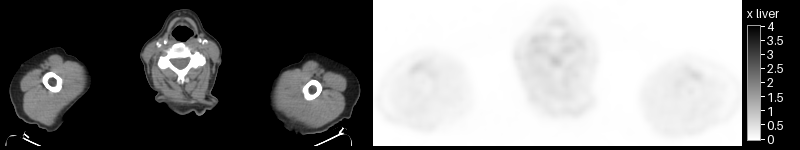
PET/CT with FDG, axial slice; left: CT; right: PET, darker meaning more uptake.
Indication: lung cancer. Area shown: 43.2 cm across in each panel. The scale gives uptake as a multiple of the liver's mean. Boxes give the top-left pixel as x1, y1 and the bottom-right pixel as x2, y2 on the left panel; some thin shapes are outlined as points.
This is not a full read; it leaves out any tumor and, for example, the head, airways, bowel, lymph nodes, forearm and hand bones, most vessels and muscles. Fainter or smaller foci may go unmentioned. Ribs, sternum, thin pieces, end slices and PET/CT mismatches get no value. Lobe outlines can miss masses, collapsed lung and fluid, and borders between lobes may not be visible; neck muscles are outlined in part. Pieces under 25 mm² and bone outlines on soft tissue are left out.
Level of the middle cervical spine.
[{"structure": "left humerus", "location": "x1=303 y1=80 x2=321 y2=99", "uptake": "mean uptake 0.3 times the liver's"}, {"structure": "right humerus", "location": "x1=43 y1=72 x2=61 y2=91", "uptake": "mean uptake 0.2 times the liver's"}, {"structure": "cervical vertebrae (parts of two levels)", "location": "x1=172 y1=43 x2=184 y2=48 and outline 170,49 175,53 187,49 191,56 198,53 204,63 190,67 183,76 183,81 179,82 179,75 173,69 168,66 162,68 158,64 159,59 166,57"}]